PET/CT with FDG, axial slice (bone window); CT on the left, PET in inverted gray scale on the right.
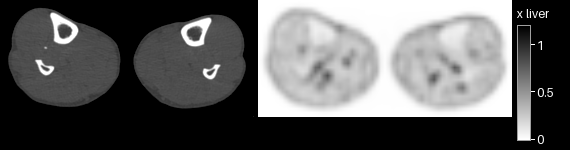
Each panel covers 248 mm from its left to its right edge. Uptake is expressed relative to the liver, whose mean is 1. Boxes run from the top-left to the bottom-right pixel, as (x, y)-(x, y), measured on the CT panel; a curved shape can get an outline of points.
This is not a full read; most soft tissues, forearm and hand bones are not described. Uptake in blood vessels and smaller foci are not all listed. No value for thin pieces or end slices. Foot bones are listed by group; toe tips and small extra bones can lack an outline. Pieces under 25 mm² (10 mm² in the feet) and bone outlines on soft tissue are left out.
Lower legs.
Left fibula at (202, 63)-(219, 79). The right fibula is at (35, 59)-(54, 75). Left tibia, (180, 17)-(211, 47), mean uptake 0.1 times the liver's. Right tibia (49, 12)-(78, 45): mean uptake 0.1 times the liver's.